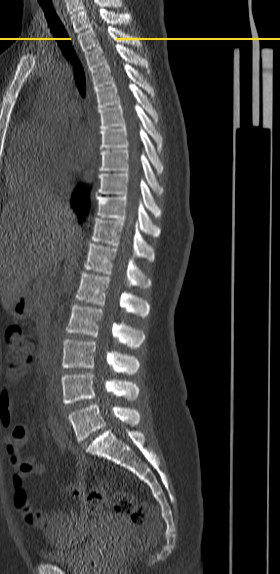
Sagittal CT along the spine; the yellow line, broken over the vertebra, marks the level of the next picture.
The slice is at T2.
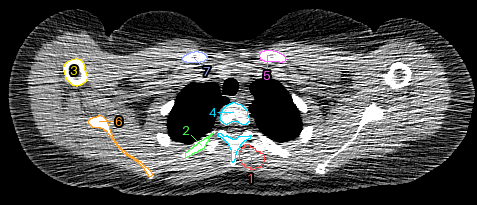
CT, axial slice, soft-tissue window.
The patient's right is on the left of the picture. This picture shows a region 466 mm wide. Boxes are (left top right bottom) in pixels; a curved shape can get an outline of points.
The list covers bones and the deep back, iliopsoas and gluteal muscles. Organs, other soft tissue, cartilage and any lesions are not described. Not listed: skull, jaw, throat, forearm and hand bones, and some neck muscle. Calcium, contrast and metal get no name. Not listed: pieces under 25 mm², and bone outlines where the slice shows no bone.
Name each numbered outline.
1: left deep back muscles
2: right 3rd rib
3: right humerus
4: T2 vertebra
5: left clavicle
6: right scapula
7: right clavicle
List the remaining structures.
Part of T3: (253 141 263 150) and (208 141 215 148) and (243 131 250 135)
Left 1st rib: (293 96 306 112)
Left 2nd rib: (299 127 310 143)
Left 3rd rib: (257 133 288 157)
Right 1st rib: (162 101 173 114)
Right 2nd rib: (158 133 169 145)
Left humerus: (384 62 411 88)
Left scapula: outline 372,102 383,111 382,117 366,123 354,137 363,111 and (316 141 351 173)
Right deep back muscles: (202 142 229 167)